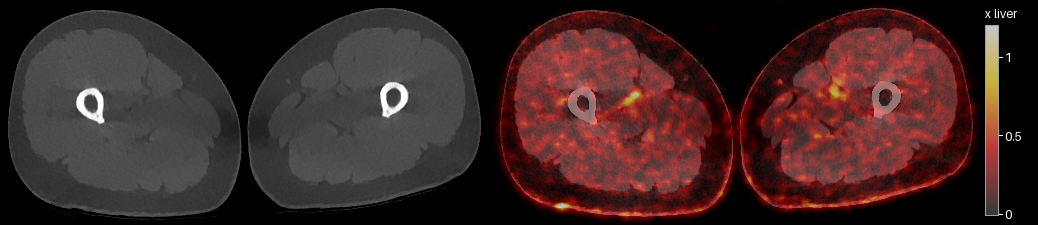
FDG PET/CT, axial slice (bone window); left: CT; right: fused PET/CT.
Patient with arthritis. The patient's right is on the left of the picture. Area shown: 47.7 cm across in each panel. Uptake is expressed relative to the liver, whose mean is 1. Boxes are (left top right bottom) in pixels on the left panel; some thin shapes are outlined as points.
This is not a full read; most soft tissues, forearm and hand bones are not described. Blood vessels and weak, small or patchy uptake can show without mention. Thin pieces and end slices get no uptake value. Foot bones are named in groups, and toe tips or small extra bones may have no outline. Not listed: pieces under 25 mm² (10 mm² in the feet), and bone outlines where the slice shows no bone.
The slice passes through the thighs.
The left femur is at (380 80 409 117), mean uptake 0.1 times the liver's. Right femur (75 84 104 123): mean uptake 0.1 times the liver's.
A focus of increased uptake lies in the right thigh, at (133 92 147 104); peak over 1.2 x liver, where the scale ends. Blood vessels and other physiologic uptake can look like this, as can disease.